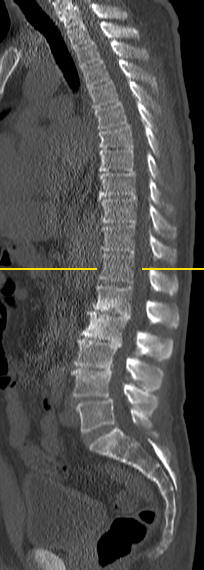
Sagittal CT along the spine; the yellow line, broken over the vertebra, marks the level of the next picture.
The line crosses the T12 vertebral body.
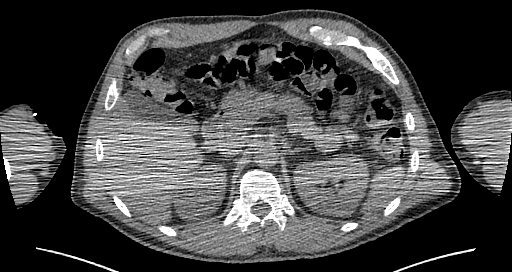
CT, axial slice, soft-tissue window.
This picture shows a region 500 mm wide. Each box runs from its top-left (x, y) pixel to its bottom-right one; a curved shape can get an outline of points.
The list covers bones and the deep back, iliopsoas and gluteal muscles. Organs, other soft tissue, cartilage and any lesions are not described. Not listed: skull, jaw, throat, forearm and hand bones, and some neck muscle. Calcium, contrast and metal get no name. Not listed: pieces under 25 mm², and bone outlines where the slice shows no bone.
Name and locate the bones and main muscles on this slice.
T12 vertebra at (238, 170) to (285, 231). Left 7th rib: (375, 58) to (397, 83). Left 8th rib at (406, 113) to (413, 129). The left 9th rib is at (411, 153) to (417, 171). Left 10th rib: (385, 199) to (399, 214). Left 11th rib at (341, 222) to (356, 231). Left 12th rib: (282, 199) to (293, 214). Right 8th rib: (106, 86) to (116, 109). Right 9th rib: (97, 141) to (102, 160). Right 10th rib: (115, 198) to (130, 215). The right 11th rib is at (160, 227) to (176, 235). The right 12th rib is at (224, 205) to (240, 223). Left deep back muscles at (268, 221) to (336, 249). Right deep back muscles at (189, 226) to (259, 251).